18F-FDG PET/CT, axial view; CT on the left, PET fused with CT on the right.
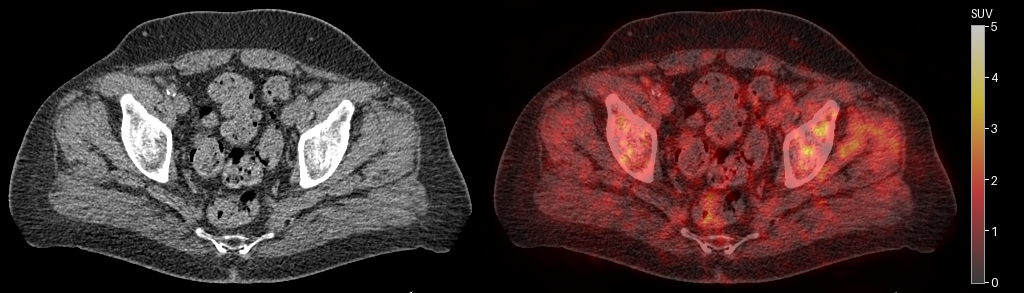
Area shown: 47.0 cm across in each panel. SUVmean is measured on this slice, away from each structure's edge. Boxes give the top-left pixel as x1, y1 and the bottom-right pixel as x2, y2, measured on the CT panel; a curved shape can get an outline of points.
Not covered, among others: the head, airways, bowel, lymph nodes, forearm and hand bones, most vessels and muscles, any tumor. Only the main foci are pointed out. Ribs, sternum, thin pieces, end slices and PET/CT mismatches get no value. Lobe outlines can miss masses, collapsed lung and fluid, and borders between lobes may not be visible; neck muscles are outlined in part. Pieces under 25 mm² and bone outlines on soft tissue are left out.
The slice passes through the pelvis.
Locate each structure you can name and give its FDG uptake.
[{"structure": "left external iliac artery", "location": "x1=296 y1=95 x2=307 y2=104"}, {"structure": "right external iliac artery", "location": "x1=166 y1=84 x2=176 y2=95"}, {"structure": "left external iliac vein", "location": "x1=282 y1=102 x2=299 y2=124", "uptake": "mean SUV 1.5"}, {"structure": "right external iliac vein", "location": "x1=173 y1=93 x2=188 y2=114", "uptake": "mean SUV 1.6"}, {"structure": "left gluteus maximus", "location": "x1=262 y1=184 x2=422 y2=255", "uptake": "mean SUV 0.9"}, {"structure": "right gluteus maximus", "location": "x1=52 y1=176 x2=199 y2=252", "uptake": "mean SUV 0.9"}, {"structure": "left gluteus medius", "location": "x1=336 y1=113 x2=413 y2=194", "uptake": "mean SUV 1.4"}, {"structure": "right gluteus medius", "location": "x1=56 y1=113 x2=107 y2=181", "uptake": "mean SUV 1.2"}, {"structure": "left gluteus minimus", "location": "outline 365,111 381,116 375,146 349,174 333,183 356,140 360,116", "uptake": "mean SUV 2.0"}, {"structure": "right gluteus minimus", "location": "x1=86 y1=104 x2=133 y2=170", "uptake": "mean SUV 1.0"}, {"structure": "left iliopsoas muscle", "location": "x1=296 y1=82 x2=369 y2=127", "uptake": "mean SUV 1.1"}, {"structure": "right iliopsoas muscle", "location": "x1=102 y1=75 x2=172 y2=121", "uptake": "mean SUV 1.1"}, {"structure": "left iliac bone", "location": "x1=299 y1=101 x2=353 y2=187", "uptake": "mean SUV 1.8"}, {"structure": "right iliac bone and acetabulum", "location": "x1=120 y1=95 x2=172 y2=181", "uptake": "mean SUV 1.8"}, {"structure": "sacrum", "location": "outline 197,228 213,238 238,235 255,241 269,233 272,233 272,237 257,241 245,254 240,252 239,247 227,246 224,252 220,252 210,238 197,235", "uptake": "mean SUV 1.2"}]